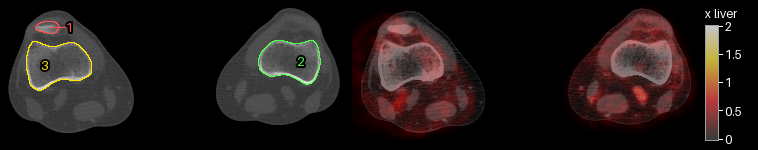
[18F]FDG PET/CT, axial slice (bone window); CT on the left, PET fused with CT on the right.
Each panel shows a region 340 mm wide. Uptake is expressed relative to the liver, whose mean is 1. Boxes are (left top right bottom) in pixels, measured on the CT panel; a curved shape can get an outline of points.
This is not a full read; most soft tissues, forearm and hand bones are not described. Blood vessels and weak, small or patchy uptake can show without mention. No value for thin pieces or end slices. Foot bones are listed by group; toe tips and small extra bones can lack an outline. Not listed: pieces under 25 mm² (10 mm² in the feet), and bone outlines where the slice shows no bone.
At or near the knees.
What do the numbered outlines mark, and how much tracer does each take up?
1: right patella
2: left femur, mean uptake 0.1 times the liver's
3: right femur, mean uptake 0.2 times the liver's